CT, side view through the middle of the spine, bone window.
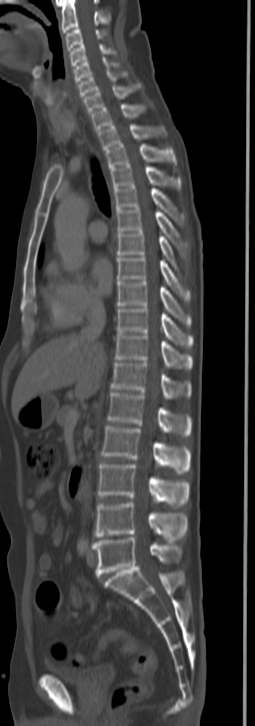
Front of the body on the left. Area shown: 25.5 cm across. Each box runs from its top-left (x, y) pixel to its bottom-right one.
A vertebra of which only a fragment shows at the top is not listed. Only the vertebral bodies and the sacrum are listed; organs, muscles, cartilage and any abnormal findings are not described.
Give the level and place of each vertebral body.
[{"structure": "C2", "location": "(62, 0) to (77, 32) (cut by the top edge)"}, {"structure": "C3", "location": "(66, 31) to (82, 45)"}, {"structure": "C4", "location": "(70, 48) to (85, 63)"}, {"structure": "C5", "location": "(75, 64) to (89, 77)"}, {"structure": "C6", "location": "(79, 81) to (95, 92)"}, {"structure": "C7", "location": "(85, 96) to (102, 108)"}, {"structure": "T1", "location": "(93, 111) to (110, 126)"}, {"structure": "T2", "location": "(100, 129) to (118, 146)"}, {"structure": "T3", "location": "(106, 147) to (127, 164)"}, {"structure": "T4", "location": "(111, 168) to (133, 185)"}, {"structure": "T5", "location": "(116, 189) to (136, 206)"}, {"structure": "T6", "location": "(117, 210) to (141, 230)"}, {"structure": "T7", "location": "(119, 234) to (144, 254)"}, {"structure": "T8", "location": "(119, 258) to (145, 278)"}, {"structure": "T9", "location": "(118, 285) to (147, 305)"}, {"structure": "T10", "location": "(117, 309) to (147, 332)"}, {"structure": "T11", "location": "(116, 336) to (147, 359)"}, {"structure": "T12", "location": "(112, 363) to (147, 389)"}, {"structure": "L1", "location": "(108, 393) to (142, 422)"}, {"structure": "L2", "location": "(103, 427) to (138, 457)"}, {"structure": "L3", "location": "(100, 465) to (135, 494)"}, {"structure": "L4", "location": "(97, 504) to (133, 534)"}, {"structure": "L5", "location": "(98, 538) to (135, 572)"}, {"structure": "sacrum and coccyx", "location": "(106, 564) to (194, 713)"}]